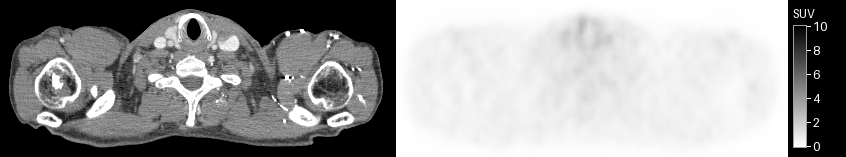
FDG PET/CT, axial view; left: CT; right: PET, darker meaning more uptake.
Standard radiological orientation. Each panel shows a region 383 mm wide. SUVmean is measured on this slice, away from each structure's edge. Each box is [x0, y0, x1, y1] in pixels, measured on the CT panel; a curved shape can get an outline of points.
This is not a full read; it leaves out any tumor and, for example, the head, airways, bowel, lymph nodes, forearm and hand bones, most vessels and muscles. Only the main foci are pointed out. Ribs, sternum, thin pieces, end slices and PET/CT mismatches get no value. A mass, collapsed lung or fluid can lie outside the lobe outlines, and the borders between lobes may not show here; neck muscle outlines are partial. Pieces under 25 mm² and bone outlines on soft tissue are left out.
Lower neck and top of the chest.
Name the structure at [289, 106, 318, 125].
Left clavicle.
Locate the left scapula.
At [328, 111, 352, 126].
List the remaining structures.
Left rib: [220, 75, 240, 83]
Right scapula: [37, 110, 60, 126] and [92, 87, 98, 99]
Right deep back muscles: [159, 92, 186, 119]; SUVmean 0.7
Vertebrae (parts of two levels): [176, 57, 204, 69] and outline 204,69 207,75 220,78 223,83 201,95 193,112 193,123 188,125 190,106 187,98 175,86 158,88 156,81 175,77 192,92 204,83 207,75 196,74
Right humerus: [35, 58, 80, 109]; SUVmean 0.5
Right thyroid lobe: [165, 26, 175, 43]
Left thyroid lobe: [212, 32, 216, 41]
Left deep back muscles: [199, 100, 221, 122]; SUVmean 0.7
Right clavicle: [85, 90, 114, 118]; SUVmean 0.7
Right rib: [148, 74, 162, 80]
Left humerus: [308, 61, 353, 111]; SUVmean 0.3
There is a focus of increased uptake in the lower neck, near the midline (peak SUV 2.8 in this picture), at [184, 22, 186, 31].